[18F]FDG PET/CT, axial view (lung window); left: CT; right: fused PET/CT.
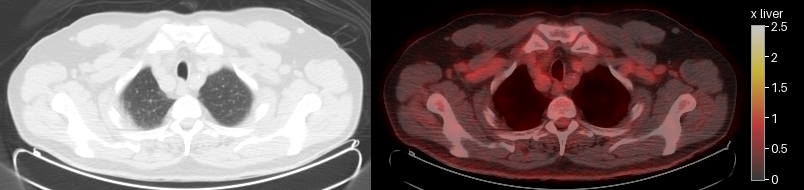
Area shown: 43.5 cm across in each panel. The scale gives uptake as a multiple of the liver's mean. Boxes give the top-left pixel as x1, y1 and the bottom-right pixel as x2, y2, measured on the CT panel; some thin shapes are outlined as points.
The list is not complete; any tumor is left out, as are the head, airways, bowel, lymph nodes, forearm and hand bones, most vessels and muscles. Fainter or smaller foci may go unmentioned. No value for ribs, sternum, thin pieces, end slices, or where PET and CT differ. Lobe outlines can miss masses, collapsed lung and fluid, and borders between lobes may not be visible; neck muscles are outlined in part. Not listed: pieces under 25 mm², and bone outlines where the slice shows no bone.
Lower neck and top of the chest.
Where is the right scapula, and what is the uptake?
Outline 60,93 71,99 85,124 99,138 113,144 129,141 138,145 139,149 135,151 126,146 104,146 98,140 89,139 87,146 93,155 77,153 76,143 68,132 67,116 57,112 52,106 53,99; mean uptake 0.5 times the liver's.
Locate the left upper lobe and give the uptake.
At x1=197 y1=66 x2=254 y2=127; mean uptake 0.2 times the liver's.
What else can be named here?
Left scapula: outline 311,93 318,97 320,106 304,117 305,135 297,152 288,154 290,139 278,134 247,143 234,150 243,141 261,138 282,128 299,101; mean uptake 0.4 times the liver's
Left deep back muscles: x1=192 y1=133 x2=217 y2=154; mean uptake 0.3 times the liver's
Left clavicle: x1=196 y1=34 x2=224 y2=53; mean uptake 0.5 times the liver's
Vertebrae (parts of two levels): x1=172 y1=97 x2=200 y2=119 and x1=193 y1=121 x2=201 y2=129 and x1=171 y1=123 x2=180 y2=130 and x1=176 y1=128 x2=200 y2=154 and x1=205 y1=130 x2=217 y2=136 and x1=158 y1=132 x2=170 y2=139; mean uptake 0.6 times the liver's
Right clavicle: x1=146 y1=33 x2=172 y2=52; mean uptake 0.5 times the liver's
Left ribs: x1=235 y1=66 x2=256 y2=89 and x1=256 y1=104 x2=266 y2=119 and x1=205 y1=122 x2=246 y2=136
Right deep back muscles: x1=157 y1=134 x2=182 y2=155; mean uptake 0.3 times the liver's
Right ribs: x1=116 y1=63 x2=140 y2=92 and x1=110 y1=109 x2=119 y2=125 and x1=132 y1=122 x2=170 y2=139
Sternum: x1=161 y1=24 x2=208 y2=42
Right upper lobe: x1=119 y1=66 x2=175 y2=129; mean uptake 0.3 times the liver's